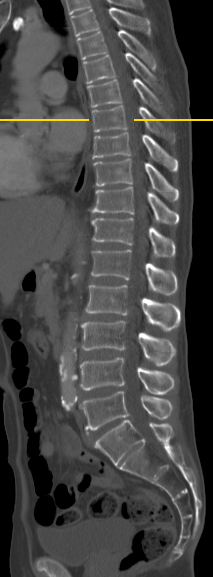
Sagittal CT along the spine; the yellow line, broken over the vertebra, marks the level of the next picture.
The line runs through the body of T8.
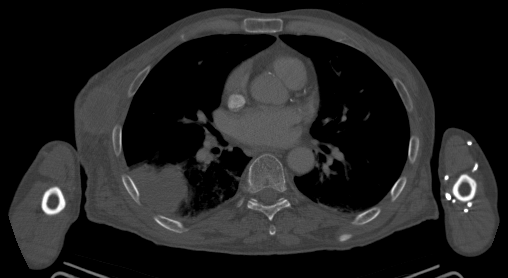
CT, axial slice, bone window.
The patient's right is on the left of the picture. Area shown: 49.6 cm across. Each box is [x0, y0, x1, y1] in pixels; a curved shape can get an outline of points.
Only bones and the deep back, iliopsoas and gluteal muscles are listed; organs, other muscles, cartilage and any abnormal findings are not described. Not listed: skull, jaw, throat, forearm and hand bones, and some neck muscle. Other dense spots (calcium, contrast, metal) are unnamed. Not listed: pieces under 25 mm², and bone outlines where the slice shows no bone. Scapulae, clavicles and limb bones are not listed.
Labeled structures:
- Part of T7: [270, 225, 275, 233]
- T8 vertebra: [248, 154, 286, 192] and outline 283,199 286,199 290,206 277,210 270,220 266,213 247,206 250,201 262,205 272,205
- Left 5th rib: [394, 79, 412, 110]
- Left 6th rib: [408, 137, 418, 163]
- Left 7th rib: [391, 177, 406, 201]
- Left 8th rib: [351, 208, 378, 224]
- Right 5th rib: [128, 67, 149, 96]
- Right 6th rib: [113, 127, 121, 155]
- Right 7th rib: [122, 176, 139, 204]
- Right 8th rib: [156, 216, 187, 232]
- Right 9th rib: [237, 198, 243, 205]
- Sternum: [243, 18, 283, 32]
- Left deep back muscles: [277, 211, 319, 235]
- Right deep back muscles: [219, 213, 266, 237]